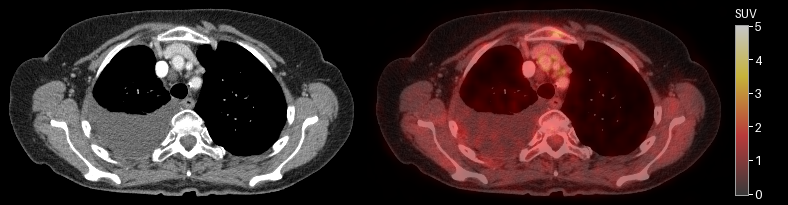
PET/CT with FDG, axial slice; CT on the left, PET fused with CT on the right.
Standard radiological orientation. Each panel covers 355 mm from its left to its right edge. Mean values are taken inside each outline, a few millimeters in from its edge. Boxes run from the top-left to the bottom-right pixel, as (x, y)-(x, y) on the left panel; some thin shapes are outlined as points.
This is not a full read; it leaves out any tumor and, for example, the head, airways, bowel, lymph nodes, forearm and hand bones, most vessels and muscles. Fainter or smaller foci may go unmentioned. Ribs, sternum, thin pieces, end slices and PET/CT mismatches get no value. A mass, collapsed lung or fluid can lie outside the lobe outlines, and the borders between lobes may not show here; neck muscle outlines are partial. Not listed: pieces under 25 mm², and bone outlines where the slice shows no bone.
Chest.
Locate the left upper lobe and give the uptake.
At (196, 42)-(286, 155); SUVmean about 0.5.
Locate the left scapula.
Outline (310, 117) (317, 119) (305, 128) (299, 148) (281, 167) (281, 176) (277, 179) (261, 179) (251, 184) (250, 180) (254, 176) (272, 172) (296, 149) (302, 134) (302, 124).
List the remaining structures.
Right ribs: (97, 39)-(132, 73) and (82, 120)-(89, 136) and (152, 133)-(172, 158) and (91, 145)-(113, 162)
Right deep back muscles: (156, 156)-(184, 176); SUVmean about 1.0
Left deep back muscles: (193, 156)-(220, 176); SUVmean about 0.9
Right scapula: outline (52, 120) (64, 122) (75, 149) (96, 168) (116, 174) (119, 182) (105, 176) (87, 179) (84, 176) (88, 170) (87, 165) (71, 148) (65, 132) (51, 124)
Sternum: (159, 27)-(206, 43)
Vertebrae (parts of two levels): (171, 109)-(201, 130) and outline (190, 132) (198, 132) (201, 142) (215, 149) (220, 156) (214, 158) (199, 151) (187, 158) (180, 151) (174, 151) (157, 161) (157, 152) (172, 145) (177, 134) (184, 134) (178, 142) (189, 152) (197, 144) (196, 137)
Left ribs: (237, 42)-(270, 68) and (287, 106)-(293, 122) and (202, 128)-(211, 143) and (273, 135)-(287, 153) and (215, 147)-(223, 156)
Right upper lobe: (93, 46)-(169, 115); SUVmean about 0.7